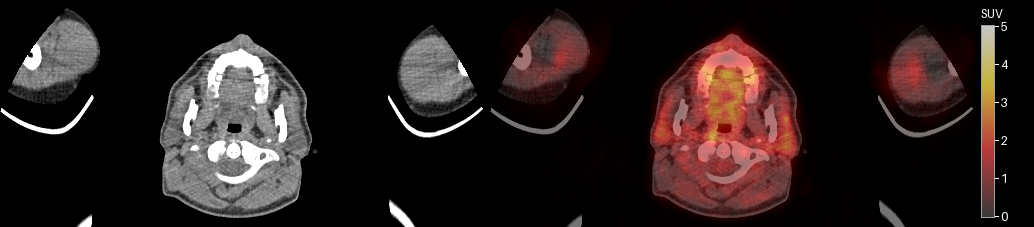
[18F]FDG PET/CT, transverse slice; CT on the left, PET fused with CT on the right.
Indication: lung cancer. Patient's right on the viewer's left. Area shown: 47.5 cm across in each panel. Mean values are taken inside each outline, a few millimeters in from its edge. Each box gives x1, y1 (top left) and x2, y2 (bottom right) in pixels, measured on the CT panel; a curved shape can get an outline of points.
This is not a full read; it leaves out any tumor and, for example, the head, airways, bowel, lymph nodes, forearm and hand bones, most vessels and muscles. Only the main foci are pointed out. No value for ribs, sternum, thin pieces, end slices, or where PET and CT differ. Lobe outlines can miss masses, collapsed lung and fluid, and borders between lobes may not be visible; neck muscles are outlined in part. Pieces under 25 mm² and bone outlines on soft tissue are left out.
Level of the upper cervical spine.
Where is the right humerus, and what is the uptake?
At x1=24 y1=46 x2=40 y2=69; SUVmean 0.7.
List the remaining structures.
Cervical vertebrae (parts of two levels): x1=208 y1=142 x2=223 y2=161 and outline 241,142 269,149 278,155 278,159 264,162 240,182 228,182 219,175 240,177 255,165 245,159 and x1=227 y1=143 x2=238 y2=157
Focal uptake at the level of the upper neck, over 4 cm in front of the spine, near the midline, at x1=231 y1=71 x2=252 y2=119: peak SUV 3.2 in this picture. Focal uptake at the level of the upper neck, over 4 cm in front of the spine, at x1=217 y1=72 x2=227 y2=85: peak SUV 3.2 in this picture. Focal uptake at the level of the upper neck, right of the midline, next to the spine, at x1=219 y1=132 x2=225 y2=139: peak SUV 3.0 in this picture. Focal uptake at the level of the upper neck, near the midline, in front of the spine, at x1=222 y1=108 x2=230 y2=114: peak SUV 2.9 in this picture. There is a focus of increased uptake at the level of the upper neck, over 4 cm in front of the spine (peak SUV 2.8 in this picture), at x1=252 y1=75 x2=263 y2=81.